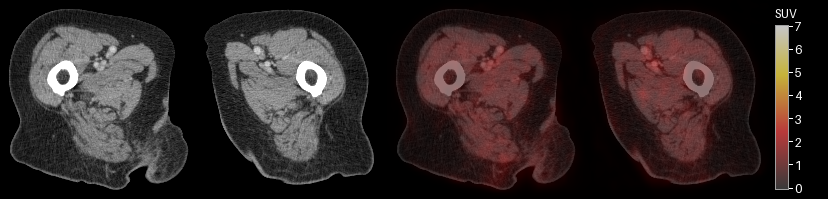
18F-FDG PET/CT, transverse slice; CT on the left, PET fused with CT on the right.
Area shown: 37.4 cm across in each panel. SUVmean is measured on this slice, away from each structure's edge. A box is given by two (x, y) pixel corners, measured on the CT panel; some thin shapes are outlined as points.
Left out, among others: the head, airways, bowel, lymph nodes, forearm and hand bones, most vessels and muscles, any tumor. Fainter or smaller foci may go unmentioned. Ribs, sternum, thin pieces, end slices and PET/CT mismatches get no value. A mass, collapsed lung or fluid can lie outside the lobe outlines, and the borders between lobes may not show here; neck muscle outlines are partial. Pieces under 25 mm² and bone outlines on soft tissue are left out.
Upper thighs.
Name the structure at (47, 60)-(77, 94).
Right femur, SUVmean about 0.7.
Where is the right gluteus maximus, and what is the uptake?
At (68, 108)-(127, 158); SUVmean about 0.9.
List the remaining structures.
Left femur: (296, 61)-(326, 96); SUVmean about 0.7
Left gluteus maximus: (279, 110)-(316, 156); SUVmean about 0.9